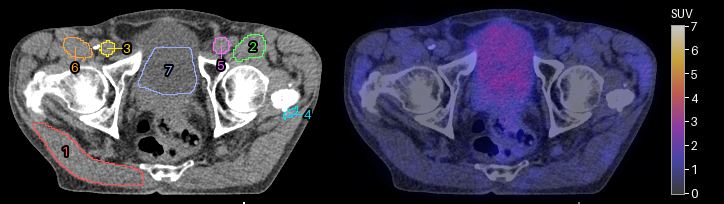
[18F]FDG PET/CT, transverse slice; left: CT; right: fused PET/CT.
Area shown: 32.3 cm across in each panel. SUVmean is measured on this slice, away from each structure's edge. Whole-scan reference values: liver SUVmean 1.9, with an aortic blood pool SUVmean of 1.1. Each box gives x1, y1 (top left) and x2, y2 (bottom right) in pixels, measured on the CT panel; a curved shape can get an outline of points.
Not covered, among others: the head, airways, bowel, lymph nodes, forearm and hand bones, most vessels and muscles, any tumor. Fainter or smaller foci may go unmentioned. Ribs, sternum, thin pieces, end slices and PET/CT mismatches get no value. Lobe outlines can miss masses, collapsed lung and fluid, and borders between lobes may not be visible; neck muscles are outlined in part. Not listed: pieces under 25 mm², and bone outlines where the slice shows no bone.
The slice passes through the pelvis.
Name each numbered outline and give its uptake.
1: right gluteus maximus, SUVmean 0.6
2: left iliopsoas, SUVmean 0.8
3: right femoral vein
4: left gluteus medius
5: left external iliac or femoral vein, SUVmean 0.9, below the liver
6: right iliopsoas, SUVmean 1.0
7: urinary bladder, peak SUV 2.8 in this picture
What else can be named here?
Left femoral artery: x1=229 y1=35 x2=237 y2=45
Right femoral artery: x1=90 y1=38 x2=100 y2=48
Left gluteus maximus: outline 292,117 297,120 296,127 259,178 226,185 198,185 186,181 186,175 193,169 231,159 286,118; SUVmean 0.7
Left hip bone around the acetabulum: outline 198,55 222,60 228,65 228,74 223,81 217,82 215,93 223,103 226,100 238,108 254,109 254,116 246,124 215,136 215,111 207,80 198,65; SUVmean 0.4
Right hip bone around the acetabulum: outline 138,51 142,51 142,61 139,68 126,78 120,95 115,123 117,138 79,119 81,112 108,103 115,93 109,78 103,76 103,66 112,65; SUVmean 0.6
Coccyx or lowest sacrum: x1=146 y1=162 x2=192 y2=179
Left femur: x1=222 y1=65 x2=270 y2=112 and x1=270 y1=85 x2=298 y2=110; SUVmean 0.4
Right femur: x1=24 y1=66 x2=107 y2=114; SUVmean 0.4